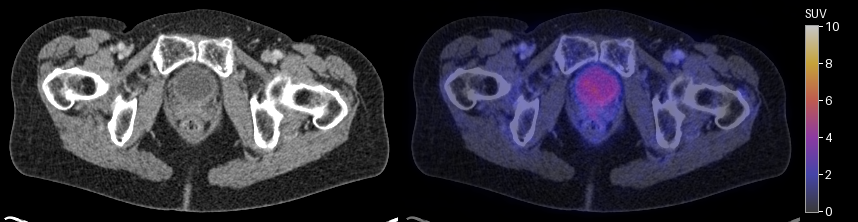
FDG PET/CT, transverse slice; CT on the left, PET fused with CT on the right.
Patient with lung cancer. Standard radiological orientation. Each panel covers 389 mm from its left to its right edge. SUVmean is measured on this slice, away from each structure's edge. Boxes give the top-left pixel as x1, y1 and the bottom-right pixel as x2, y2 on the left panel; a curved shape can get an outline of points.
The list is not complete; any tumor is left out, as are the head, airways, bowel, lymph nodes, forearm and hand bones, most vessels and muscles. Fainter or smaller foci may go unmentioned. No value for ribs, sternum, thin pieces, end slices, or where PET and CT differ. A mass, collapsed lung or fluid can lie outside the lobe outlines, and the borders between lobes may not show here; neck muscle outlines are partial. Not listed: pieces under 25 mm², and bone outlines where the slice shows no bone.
The slice passes through the pelvis.
Bladder, x1=171 y1=64 x2=217 y2=98, SUV up to 4.8 here. Left femoral artery: x1=273 y1=50 x2=281 y2=58. The right femoral artery is at x1=117 y1=44 x2=123 y2=49. Left femoral vein: x1=261 y1=50 x2=272 y2=61. Left gluteus maximus x1=211 y1=133 x2=341 y2=186: mean SUV 0.6. Right gluteus maximus outline 56,114 67,114 89,122 114,147 150,156 161,162 169,174 160,180 142,177 119,167 94,163 76,154 60,137 54,120: mean SUV 0.6. Left iliopsoas muscle, x1=282 y1=54 x2=310 y2=78, mean SUV 1.0. Right iliopsoas muscle x1=87 y1=50 x2=112 y2=69: mean SUV 0.9. Left acetabulum and ischium x1=250 y1=96 x2=283 y2=149: mean SUV 1.0. The left pubis is at x1=197 y1=39 x2=232 y2=77, mean SUV 1.2. The right pubis is at x1=153 y1=36 x2=195 y2=73, mean SUV 1.3. Right ischium x1=108 y1=99 x2=136 y2=146: mean SUV 1.1. Left femur, x1=266 y1=75 x2=347 y2=129, mean SUV 0.6. Right femur x1=42 y1=68 x2=109 y2=109: mean SUV 0.6.
Increased uptake in or close to the bladder lies at x1=180 y1=79 x2=202 y2=102; SUV up to 4.8 here.